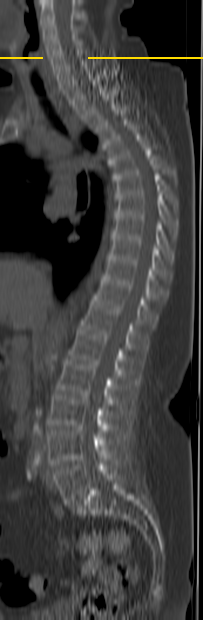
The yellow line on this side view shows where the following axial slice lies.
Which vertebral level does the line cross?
The line runs through the body of C5.
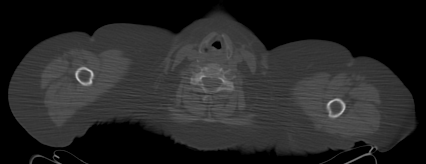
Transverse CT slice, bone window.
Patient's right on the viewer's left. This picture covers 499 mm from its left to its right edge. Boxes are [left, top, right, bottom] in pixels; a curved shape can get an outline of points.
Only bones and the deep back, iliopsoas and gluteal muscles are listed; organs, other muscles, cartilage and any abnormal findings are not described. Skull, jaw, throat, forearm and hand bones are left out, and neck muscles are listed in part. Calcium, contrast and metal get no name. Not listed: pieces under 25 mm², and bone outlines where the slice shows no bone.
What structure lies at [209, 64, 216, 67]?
Part of C4.
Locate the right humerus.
At [74, 66, 93, 85].
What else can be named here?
C5 vertebra: [190, 66, 234, 99]
Left humerus: [327, 97, 345, 117]